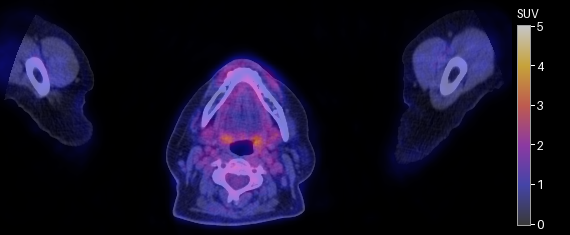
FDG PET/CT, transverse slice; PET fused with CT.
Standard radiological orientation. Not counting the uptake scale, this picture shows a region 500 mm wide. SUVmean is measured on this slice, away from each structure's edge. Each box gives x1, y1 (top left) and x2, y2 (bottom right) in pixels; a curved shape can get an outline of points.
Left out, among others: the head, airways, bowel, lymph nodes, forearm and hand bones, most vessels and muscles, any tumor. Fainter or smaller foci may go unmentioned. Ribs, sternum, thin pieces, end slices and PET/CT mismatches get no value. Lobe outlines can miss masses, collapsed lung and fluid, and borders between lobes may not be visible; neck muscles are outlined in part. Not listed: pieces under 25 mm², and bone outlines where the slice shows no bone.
Level of the middle cervical spine.
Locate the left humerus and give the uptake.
At x1=440 y1=56 x2=466 y2=95; mean SUV 0.7.
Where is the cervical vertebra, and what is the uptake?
At x1=212 y1=159 x2=265 y2=202; mean SUV 1.8.
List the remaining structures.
Right humerus: x1=25 y1=57 x2=49 y2=95; mean SUV 0.9